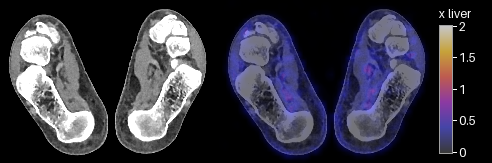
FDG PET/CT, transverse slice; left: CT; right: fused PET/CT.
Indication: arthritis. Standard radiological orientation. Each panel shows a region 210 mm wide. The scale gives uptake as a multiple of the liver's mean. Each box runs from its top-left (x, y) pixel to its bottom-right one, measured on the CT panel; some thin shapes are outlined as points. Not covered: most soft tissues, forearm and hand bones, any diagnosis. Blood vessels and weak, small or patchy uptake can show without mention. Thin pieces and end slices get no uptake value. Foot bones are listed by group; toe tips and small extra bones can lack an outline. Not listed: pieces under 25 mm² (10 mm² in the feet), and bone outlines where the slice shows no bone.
Ankle or foot level.
The left tarsal bones are at (128, 14) to (201, 140), mean uptake 0.1 times the liver's. Right tarsal bones, (18, 21) to (93, 142), mean uptake 0.1 times the liver's.